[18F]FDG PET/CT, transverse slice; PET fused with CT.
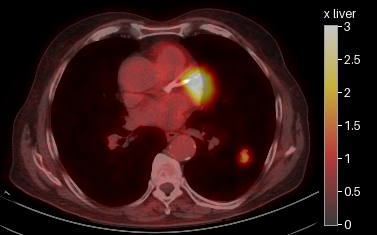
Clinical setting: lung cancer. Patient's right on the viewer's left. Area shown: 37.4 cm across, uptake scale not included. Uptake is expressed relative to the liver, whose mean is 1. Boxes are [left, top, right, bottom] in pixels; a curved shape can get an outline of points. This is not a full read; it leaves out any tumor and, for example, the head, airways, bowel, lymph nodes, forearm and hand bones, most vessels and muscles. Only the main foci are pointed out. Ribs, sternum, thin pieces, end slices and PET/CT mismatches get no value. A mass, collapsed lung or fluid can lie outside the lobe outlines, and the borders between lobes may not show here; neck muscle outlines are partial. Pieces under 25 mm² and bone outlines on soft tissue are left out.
The slice passes through the chest.
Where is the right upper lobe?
At [92, 39, 137, 50].
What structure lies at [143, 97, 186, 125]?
Left atrium.
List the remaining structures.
Right ribs: [49, 65, 64, 100] and [47, 134, 57, 158] and [65, 177, 91, 205] and [131, 182, 153, 206]
Left upper lobe: [183, 35, 272, 126]; mean uptake 0.2 times the liver's
Right scapula: [33, 152, 60, 185]
Left deep back muscles: [172, 199, 202, 214]; mean uptake 0.5 times the liver's
Right middle lobe: [51, 45, 128, 144]; mean uptake 0.2 times the liver's
Aorta: [119, 59, 156, 91] and [169, 135, 195, 161]; mean uptake 0.8 times the liver's
Vertebrae (parts of three levels): [155, 157, 179, 173] and [153, 164, 155, 178] and [156, 180, 165, 185] and [171, 180, 180, 194] and [154, 188, 163, 194] and [154, 194, 179, 205] and [165, 207, 169, 213]
Right deep back muscles: [133, 200, 163, 215]; mean uptake 0.6 times the liver's
Left scapula: [286, 147, 294, 155]
Junction of the right ventricular outflow tract and the main pulmonary artery: [155, 46, 183, 77]; mean uptake 0.8 times the liver's
Left lower lobe: [184, 97, 274, 199]; mean uptake 0.2 times the liver's
Left ribs: [249, 51, 268, 75] and [276, 98, 281, 121] and [264, 143, 276, 170] and outline 184,180 196,194 206,200 219,204 236,200 240,200 240,202 232,208 215,208 199,204 182,187
Right lower lobe: [59, 127, 165, 205]; mean uptake 0.2 times the liver's
Sternum: [138, 25, 182, 37]
A focus of increased uptake lies in the left lung field, in or next to the left lower lobe, at [241, 153, 247, 161]; peak uptake 1.7 times the liver's mean.